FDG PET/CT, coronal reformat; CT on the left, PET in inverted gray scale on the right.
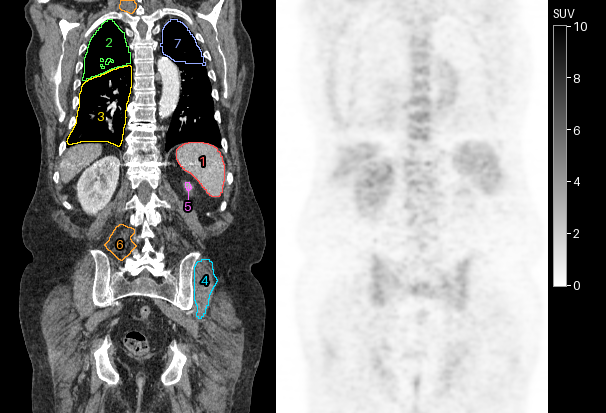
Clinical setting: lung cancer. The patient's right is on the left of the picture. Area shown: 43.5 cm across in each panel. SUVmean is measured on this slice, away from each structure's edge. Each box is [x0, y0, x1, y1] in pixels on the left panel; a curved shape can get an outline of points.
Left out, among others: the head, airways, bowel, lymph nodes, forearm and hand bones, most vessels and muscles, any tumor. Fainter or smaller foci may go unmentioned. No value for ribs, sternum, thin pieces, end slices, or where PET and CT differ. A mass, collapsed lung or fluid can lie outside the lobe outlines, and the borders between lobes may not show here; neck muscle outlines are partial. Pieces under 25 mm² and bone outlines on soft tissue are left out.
The plane lies in the back part of the trunk.
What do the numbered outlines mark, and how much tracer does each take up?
1: spleen, SUVmean about 2.3, similar to the liver
2: right upper lobe, SUVmean about 0.6, well below the liver
3: right lower lobe, SUVmean about 0.9, below the liver
4: left gluteus medius, SUVmean about 0.7
5: left kidney
6: right deep back muscles, SUVmean about 0.8
7: left upper lobe, SUVmean about 0.5, well below the liver
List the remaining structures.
Right kidney: [77, 156, 119, 213]; SUVmean about 2.6, above the liver
Liver: [59, 144, 101, 182]; SUVmean about 2.2
Left lower lobe: [165, 62, 220, 150]; SUVmean about 0.7, well below the liver
Aorta: [157, 57, 178, 117]; SUVmean about 1.8, below the liver
Left deep back muscles: [155, 214, 189, 252] and [143, 0, 161, 12]; SUVmean about 0.6
Left gluteus maximus: [204, 292, 241, 412]; SUVmean about 0.8
Right gluteus maximus: [40, 285, 78, 412]; SUVmean about 0.7
Right gluteus medius: [71, 254, 94, 311]; SUVmean about 0.8
Left psoas: [167, 188, 173, 198]
Right psoas: [118, 179, 126, 201]
Left ilium: [176, 252, 199, 309]; SUVmean about 2.3
Left hip bone: [162, 340, 186, 385]; SUVmean about 1.7
Right ilium: [90, 249, 109, 305]; SUVmean about 2.5
Right hip bone: [94, 337, 117, 383]; SUVmean about 1.7
Sacrum: [109, 266, 176, 305]; SUVmean about 2.1
Left scapula: outline 220,0 222,1 215,27 217,31 216,40 225,62 225,96 224,62 215,43 215,30 208,20 199,16 200,14 208,14; SUVmean about 1.4
Right scapula: outline 62,18 65,19 68,22 75,22 76,23 76,25 75,26 73,26 72,28 71,28 67,31 67,32 65,34 64,41 62,44 62,49 64,51 64,53 61,57 61,61 60,62 60,66 59,67 60,80 58,84 58,88 57,89 57,96 58,97 58,102 59,103 59,106 61,107 62,110 64,112 64,115 62,118 62,120 60,120 59,119 59,117 60,116 60,112 59,111 59,108 57,106 57,104 55,100 55,84 52,80 51,77 52,76 52,71 55,71 57,68 57,66 59,63 59,59 61,55 61,51 62,50 62,42 63,41 63,36 62,35 62,32 60,29 60,26 59,25 59,21 60,19 and [38, 0, 50, 2]; SUVmean about 1.3
Vertebrae (parts of 16 levels): [136, 6, 142, 13] and [141, 9, 161, 23] and [120, 12, 139, 24] and [131, 24, 153, 44] and [134, 46, 153, 59] and [134, 61, 153, 74] and [134, 76, 154, 89] and [129, 92, 155, 105] and [127, 106, 155, 121] and [126, 122, 155, 138] and [124, 139, 156, 157] and [125, 152, 159, 173] and [129, 174, 158, 187] and [125, 193, 169, 225] and [156, 212, 161, 222] and [131, 214, 133, 224] and [138, 221, 154, 237] and [141, 239, 153, 251] and [133, 249, 139, 256] and [156, 252, 161, 258] and [127, 252, 163, 267]; SUVmean about 2.2
Right ribs: outline 110,12 118,13 118,18 116,16 115,18 105,18 89,31 87,35 85,35 99,17 and [126, 29, 131, 35] and [79, 44, 85, 54] and [76, 62, 81, 72] and [73, 79, 80, 89] and [72, 96, 78, 108] and [68, 116, 75, 127] and [59, 141, 65, 155] and [54, 171, 57, 181] and [63, 201, 69, 208]
Left ribs: outline 165,8 179,10 189,17 189,20 191,21 188,21 183,16 173,13 163,13 162,15 162,10 and [153, 25, 158, 33] and [196, 34, 203, 42] and [153, 41, 156, 48] and [202, 51, 210, 60] and [209, 70, 215, 80] and [211, 89, 217, 99] and [214, 111, 220, 121] and [221, 139, 226, 151] and [227, 172, 232, 183] and [221, 201, 225, 210]